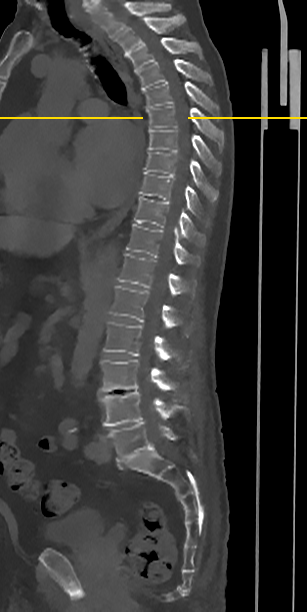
Sagittal CT along the spine; the yellow line, broken over the vertebra, marks the level of the next picture.
Level: T6.
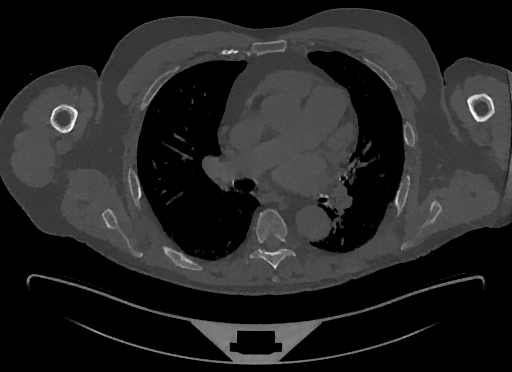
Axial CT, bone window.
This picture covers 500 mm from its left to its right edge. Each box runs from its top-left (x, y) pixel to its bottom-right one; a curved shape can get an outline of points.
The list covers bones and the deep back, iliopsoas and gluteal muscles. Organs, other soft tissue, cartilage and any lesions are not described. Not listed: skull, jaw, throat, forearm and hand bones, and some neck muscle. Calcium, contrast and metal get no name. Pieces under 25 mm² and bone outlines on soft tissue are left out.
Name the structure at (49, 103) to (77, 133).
Right humerus.
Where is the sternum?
At (252, 39) to (286, 55).
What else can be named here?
T6 vertebra: (257, 209) to (287, 242) and (251, 249) to (294, 268)
Right scapula: outline (106, 209) (111, 209) (115, 221) (129, 245) (136, 252) (140, 252) (142, 256) (135, 256) (130, 251) (126, 240) (119, 231) (107, 228) (103, 219) (103, 212)
Left scapula: outline (433, 202) (440, 203) (441, 211) (438, 216) (432, 224) (421, 231) (409, 247) (402, 248) (404, 243) (411, 241) (419, 233)
Left deep back muscles: (280, 260) to (320, 279)
Right deep back muscles: (228, 260) to (270, 280)
Left humerus: (468, 93) to (495, 121)
Right 4th rib: outline (180, 64) (179, 68) (156, 90) (151, 99) (141, 106) (144, 95) (152, 83) (164, 72) (174, 69)
Left 6th rib: (395, 173) to (410, 213)
Right 5th rib: (127, 166) to (139, 205)
Right 6th rib: outline (161, 244) (176, 250) (191, 263) (196, 264) (199, 269) (177, 265) (164, 253)
Left 5th rib: (403, 120) to (414, 143)
Left 4th rib: (361, 57) to (394, 88)